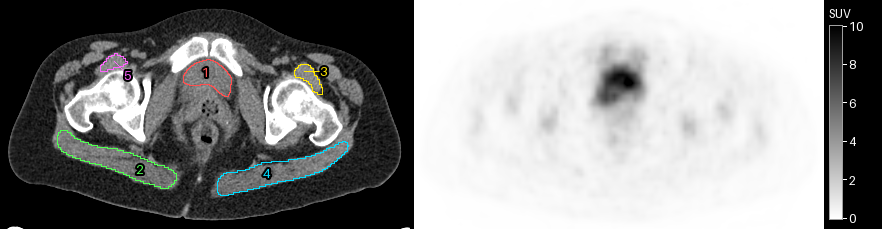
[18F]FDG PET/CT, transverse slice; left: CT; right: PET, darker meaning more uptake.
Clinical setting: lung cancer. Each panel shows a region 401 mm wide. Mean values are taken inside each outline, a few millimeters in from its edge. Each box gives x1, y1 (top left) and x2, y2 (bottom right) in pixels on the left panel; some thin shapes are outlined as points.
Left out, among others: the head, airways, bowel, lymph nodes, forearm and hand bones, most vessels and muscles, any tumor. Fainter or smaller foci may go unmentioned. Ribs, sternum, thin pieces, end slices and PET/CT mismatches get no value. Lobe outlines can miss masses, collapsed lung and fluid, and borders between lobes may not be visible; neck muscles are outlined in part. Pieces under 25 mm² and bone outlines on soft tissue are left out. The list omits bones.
Pelvis.
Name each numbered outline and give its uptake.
1: urinary bladder, peak over SUV 10, where the scale ends
2: right gluteus maximus, SUVmean about 0.6
3: left iliopsoas, SUVmean about 0.6
4: left gluteus maximus, SUVmean about 0.6
5: right iliopsoas, SUVmean about 0.6
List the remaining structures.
Left femoral artery: x1=283 y1=56 x2=288 y2=63
Right femoral artery: x1=131 y1=50 x2=137 y2=57
Left femoral vein: x1=274 y1=58 x2=280 y2=64